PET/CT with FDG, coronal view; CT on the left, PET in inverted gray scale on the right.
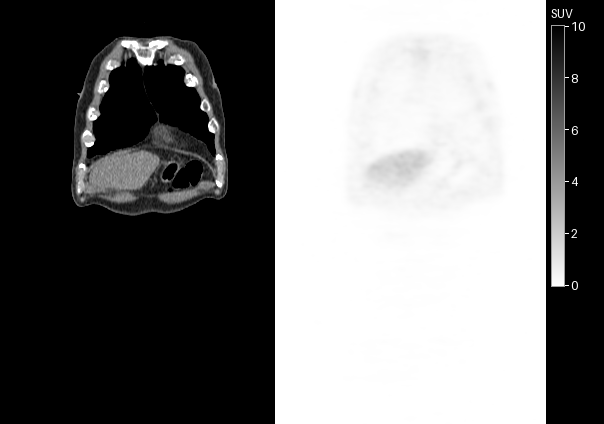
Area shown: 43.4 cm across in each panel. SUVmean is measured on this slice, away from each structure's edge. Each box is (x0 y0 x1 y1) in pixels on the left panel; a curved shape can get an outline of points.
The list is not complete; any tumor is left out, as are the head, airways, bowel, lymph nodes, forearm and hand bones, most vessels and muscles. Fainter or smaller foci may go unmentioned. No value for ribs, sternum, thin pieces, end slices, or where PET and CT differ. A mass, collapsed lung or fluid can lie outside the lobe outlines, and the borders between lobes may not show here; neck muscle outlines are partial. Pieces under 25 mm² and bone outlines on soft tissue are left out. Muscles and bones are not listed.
The plane lies in the front part of the trunk.
[{"structure": "liver", "location": "(90 150 158 188)", "uptake": "mean SUV 1.5"}, {"structure": "middle lobe of the right lung", "location": "(89 99 155 155)", "uptake": "mean SUV 0.2"}, {"structure": "upper lobe of the left lung", "location": "(144 66 214 153)", "uptake": "mean SUV 0.2"}, {"structure": "upper lobe of the right lung", "location": "(106 62 153 113)", "uptake": "mean SUV 0.2"}, {"structure": "stomach with its contents", "location": "(161 161 179 181)", "uptake": "mean SUV 0.2"}]